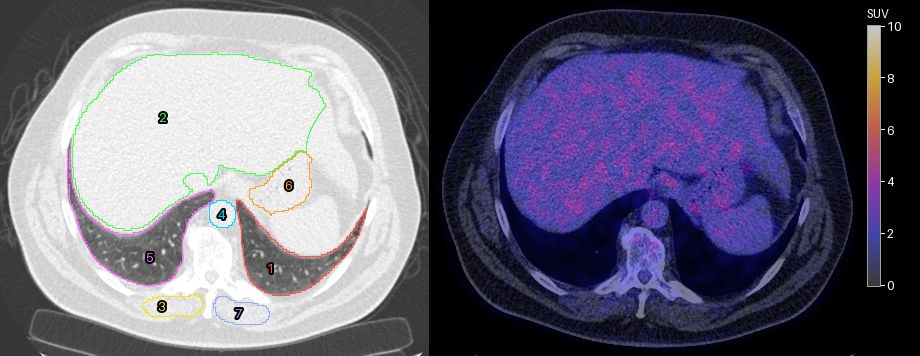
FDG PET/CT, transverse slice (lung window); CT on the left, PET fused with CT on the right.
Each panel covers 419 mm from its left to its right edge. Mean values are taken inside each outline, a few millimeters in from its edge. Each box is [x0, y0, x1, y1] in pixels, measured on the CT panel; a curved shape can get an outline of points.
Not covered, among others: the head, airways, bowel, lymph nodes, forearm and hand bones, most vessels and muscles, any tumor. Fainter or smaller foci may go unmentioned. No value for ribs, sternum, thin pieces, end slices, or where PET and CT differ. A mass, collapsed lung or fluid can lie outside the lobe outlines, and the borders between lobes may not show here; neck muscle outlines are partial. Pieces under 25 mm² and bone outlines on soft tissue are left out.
Level of the lung bases and upper abdomen.
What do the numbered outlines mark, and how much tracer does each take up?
1: left lower lobe, SUVmean about 0.7, well below the liver
2: liver, SUVmean about 2.6
3: right deep back muscles, SUVmean about 0.9
4: aorta, SUVmean about 2.5, similar to the liver
5: right lower lobe, SUVmean about 0.7, well below the liver
6: stomach, SUVmean about 2.5; in or next to it: peak SUV 4.6 in this picture
7: left deep back muscles, SUVmean about 0.6
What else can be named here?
Left upper lobe: [363, 132, 371, 156]
Spleen: [270, 196, 339, 253]; SUVmean about 2.3, similar to the liver
Inferior vena cava: [184, 174, 206, 190]; SUVmean about 2.7, similar to the liver
Vertebrae (parts of two levels): [184, 228, 242, 299] and [204, 291, 215, 318]; SUVmean about 2.1
Right ribs: [61, 106, 78, 151] and [62, 202, 75, 238] and [161, 271, 190, 293] and [99, 273, 134, 295]
Left ribs: [355, 109, 372, 142] and [366, 199, 374, 225] and [312, 259, 349, 296] and [236, 280, 266, 301]